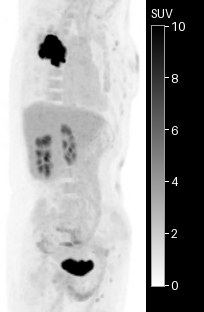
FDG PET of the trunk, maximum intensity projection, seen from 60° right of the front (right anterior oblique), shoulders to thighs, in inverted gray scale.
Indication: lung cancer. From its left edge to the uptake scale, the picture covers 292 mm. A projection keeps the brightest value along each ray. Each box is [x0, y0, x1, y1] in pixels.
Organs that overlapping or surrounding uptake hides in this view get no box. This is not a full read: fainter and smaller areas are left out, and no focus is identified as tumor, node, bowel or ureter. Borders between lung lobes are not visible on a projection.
[{"structure": "liver", "location": "[21, 104, 110, 187]", "uptake": "projected value about SUV 2.8"}, {"structure": "left kidney", "location": "[55, 115, 80, 166]", "uptake": "peak SUV 7.2 in this picture"}, {"structure": "right kidney", "location": "[29, 129, 57, 183]", "uptake": "peak SUV 8.9 in this picture"}, {"structure": "urinary bladder", "location": "[59, 256, 95, 277]", "uptake": "peak over SUV 10, where the scale ends"}]
Increased uptake in the right lung field, in or next to the right upper lobe covers [36, 33, 68, 68] (peak over SUV 10, where the scale ends).
Further increased uptake at [64, 241, 73, 246] and [73, 240, 80, 244] (brightest of these: peak SUV 5.4 in this picture) lies outside the named organs, though on this projection it may overlap them.